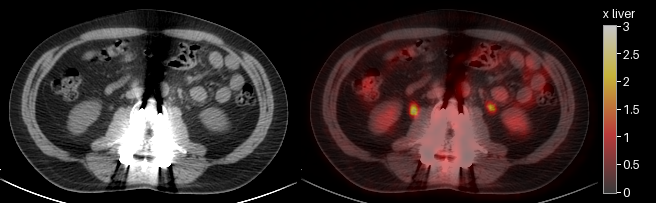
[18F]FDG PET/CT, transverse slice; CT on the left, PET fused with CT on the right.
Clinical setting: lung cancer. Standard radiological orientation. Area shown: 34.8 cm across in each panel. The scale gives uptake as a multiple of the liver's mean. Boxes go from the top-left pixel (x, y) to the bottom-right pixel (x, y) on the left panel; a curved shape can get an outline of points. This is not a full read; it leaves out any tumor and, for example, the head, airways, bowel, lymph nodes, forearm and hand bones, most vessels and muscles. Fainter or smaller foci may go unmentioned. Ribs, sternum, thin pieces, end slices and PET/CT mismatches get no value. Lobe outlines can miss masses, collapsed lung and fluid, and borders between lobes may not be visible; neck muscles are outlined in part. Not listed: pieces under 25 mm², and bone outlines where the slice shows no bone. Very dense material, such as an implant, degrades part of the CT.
Abdominal level.
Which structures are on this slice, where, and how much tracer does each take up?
Structures:
Left kidney: (199, 107) to (228, 131)
Right kidney: (67, 101) to (101, 133)
Aorta: (160, 84) to (168, 95)
Inferior vena cava: (126, 87) to (142, 97)
Left deep back muscles: (157, 154) to (202, 182); mean uptake 0.3 times the liver's
Right deep back muscles: (89, 152) to (135, 181); mean uptake 0.3 times the liver's
Left psoas: (169, 112) to (186, 141); mean uptake 0.3 times the liver's
Right psoas: (109, 109) to (125, 137); mean uptake 0.3 times the liver's
Vertebrae (parts of two levels): outline (148, 99) (155, 100) (159, 106) (164, 103) (167, 122) (164, 125) (163, 117) (159, 116) (157, 118) (160, 132) (163, 135) (169, 136) (185, 152) (175, 149) (169, 143) (165, 142) (157, 145) (155, 141) (151, 140) (156, 134) (151, 128) (139, 130) (138, 132) (141, 134) (142, 139) (136, 140) (136, 134) (144, 114) (141, 111) (139, 112) (133, 125) (130, 125) (130, 113) (138, 101) (145, 105) and (108, 136) to (126, 145) and (136, 140) to (142, 149) and (150, 142) to (156, 148) and (142, 161) to (147, 169); mean uptake 0.7 times the liver's
There is also increased uptake at (110, 107) to (115, 113) (peak uptake 2.5 times the liver's mean).